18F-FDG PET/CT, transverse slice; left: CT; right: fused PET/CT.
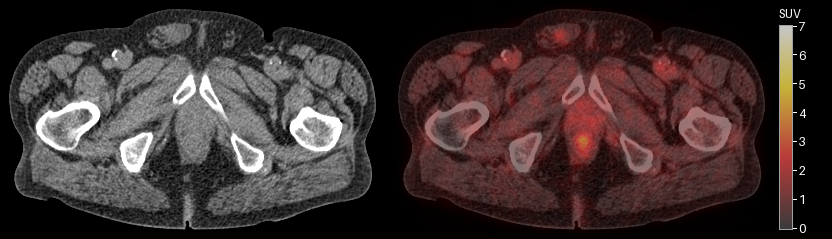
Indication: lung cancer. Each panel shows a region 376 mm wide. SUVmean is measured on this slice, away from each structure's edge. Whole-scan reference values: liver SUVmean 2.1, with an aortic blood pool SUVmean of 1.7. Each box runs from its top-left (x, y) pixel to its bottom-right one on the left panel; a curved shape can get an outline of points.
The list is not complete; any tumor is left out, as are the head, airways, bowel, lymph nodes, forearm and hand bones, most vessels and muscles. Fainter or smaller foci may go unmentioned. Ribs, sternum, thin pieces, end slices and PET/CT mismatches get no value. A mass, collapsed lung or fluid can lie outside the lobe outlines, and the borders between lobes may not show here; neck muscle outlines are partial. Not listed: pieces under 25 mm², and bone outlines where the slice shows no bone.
The slice passes through the pelvis.
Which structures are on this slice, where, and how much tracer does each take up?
Anatomy and uptake:
- Left gluteus maximus: (212, 156) to (349, 214); SUVmean 0.6
- Right gluteus maximus: (33, 150) to (166, 209); SUVmean 0.6
- Left iliopsoas: (289, 85) to (311, 109); SUVmean 1.0
- Right iliopsoas: (76, 67) to (104, 95); SUVmean 1.0
- Left ischium: (229, 130) to (263, 172); SUVmean 0.8
- Left pubic bone: outline (204, 73) (208, 76) (212, 91) (228, 121) (222, 120) (199, 92); SUVmean 1.2
- Right ischium: (119, 133) to (152, 172); SUVmean 0.7
- Right pubic body: (172, 73) to (195, 106); SUVmean 1.0
- Left femur: (290, 107) to (342, 151); SUVmean 0.9
- Right femur: (36, 100) to (99, 150); SUVmean 0.7